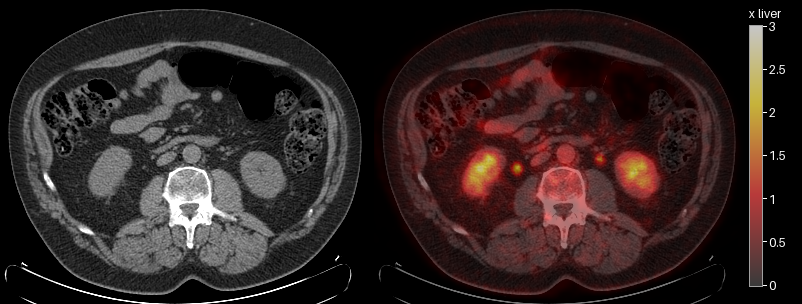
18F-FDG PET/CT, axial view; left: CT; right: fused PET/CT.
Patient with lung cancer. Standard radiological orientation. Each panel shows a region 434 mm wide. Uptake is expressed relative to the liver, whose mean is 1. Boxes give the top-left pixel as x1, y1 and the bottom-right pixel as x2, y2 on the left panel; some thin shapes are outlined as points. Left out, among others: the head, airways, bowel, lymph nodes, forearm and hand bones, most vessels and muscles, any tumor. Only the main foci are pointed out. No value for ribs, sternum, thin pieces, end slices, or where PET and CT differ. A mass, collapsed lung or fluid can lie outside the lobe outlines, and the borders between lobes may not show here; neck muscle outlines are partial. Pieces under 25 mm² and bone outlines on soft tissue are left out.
Abdomen.
| Structure | Location | Uptake |
|---|---|---|
| left kidney | x1=240 y1=152 x2=285 y2=197 | about 1.3 x liver |
| right kidney | x1=89 y1=145 x2=131 y2=196 | about 1.6 x liver |
| aorta | x1=182 y1=144 x2=200 y2=162 | about 0.9 x liver |
| IVC | x1=157 y1=152 x2=175 y2=165 | - |
| left paraspinal muscles | x1=197 y1=222 x2=263 y2=270 | about 0.3 x liver |
| right paraspinal muscles | x1=115 y1=227 x2=183 y2=270 | about 0.3 x liver |
| left psoas muscle | x1=213 y1=171 x2=240 y2=210 | about 0.3 x liver |
| right psoas muscle | x1=141 y1=178 x2=162 y2=217 | about 0.3 x liver |
| vertebrae (parts of two levels) | x1=164 y1=167 x2=233 y2=226 and outline 198,214 202,222 194,226 189,247 187,244 187,231 182,224 177,223 177,220 180,216 183,216 190,222 | about 0.8 x liver |
| right rib | x1=79 y1=227 x2=92 y2=234 | - |
On PET there is increased uptake at x1=256 y1=166 x2=262 y2=176, in or next to the left kidney (up to 2.4 x liver). Increased uptake in or close to the right kidney lies at x1=101 y1=156 x2=118 y2=173; up to 2.5 x liver.